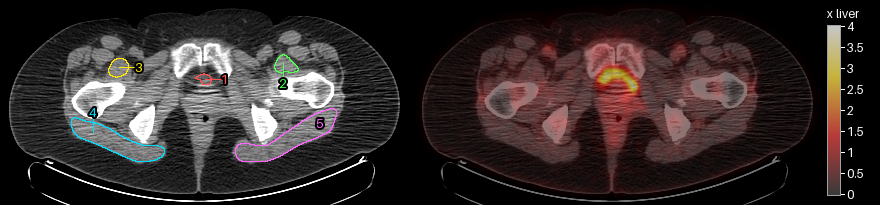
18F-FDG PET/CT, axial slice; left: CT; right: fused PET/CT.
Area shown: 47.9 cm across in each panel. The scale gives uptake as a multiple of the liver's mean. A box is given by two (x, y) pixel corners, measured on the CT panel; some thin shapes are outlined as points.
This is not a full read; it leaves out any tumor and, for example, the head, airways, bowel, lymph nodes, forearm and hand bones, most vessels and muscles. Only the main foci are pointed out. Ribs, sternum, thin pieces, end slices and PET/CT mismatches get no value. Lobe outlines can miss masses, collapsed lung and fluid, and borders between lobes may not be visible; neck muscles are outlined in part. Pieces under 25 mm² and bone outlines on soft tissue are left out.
Pelvic level.
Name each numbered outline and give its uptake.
1: bladder
2: left iliopsoas muscle, about 0.3 x liver
3: right iliopsoas muscle, about 0.3 x liver
4: right gluteus maximus, about 0.3 x liver
5: left gluteus maximus, about 0.3 x liver
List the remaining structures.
Left femoral artery: (264, 46)-(271, 53)
Right femoral artery: (130, 47)-(137, 54)
Left femoral vein: (257, 50)-(264, 58)
Left pubis: (203, 43)-(231, 77)
Left ischium: (252, 105)-(276, 142); about 0.5 x liver
Right pubis: (171, 44)-(200, 77); about 0.8 x liver
Right ischium: (130, 106)-(153, 142); about 0.7 x liver
Left femur: (277, 72)-(333, 107); about 0.3 x liver
Right femur: (72, 81)-(125, 118); about 0.4 x liver
Increased uptake in or close to the bladder lies at (185, 68)-(224, 92); up to 3.8 x liver.